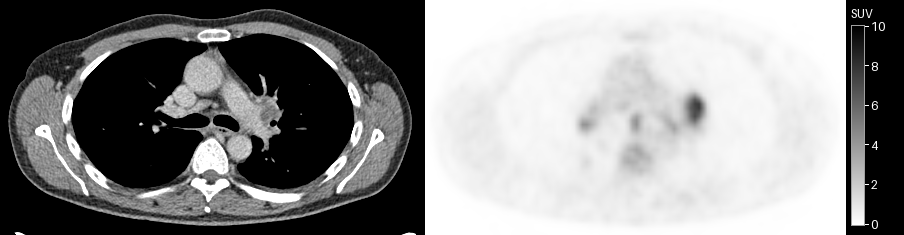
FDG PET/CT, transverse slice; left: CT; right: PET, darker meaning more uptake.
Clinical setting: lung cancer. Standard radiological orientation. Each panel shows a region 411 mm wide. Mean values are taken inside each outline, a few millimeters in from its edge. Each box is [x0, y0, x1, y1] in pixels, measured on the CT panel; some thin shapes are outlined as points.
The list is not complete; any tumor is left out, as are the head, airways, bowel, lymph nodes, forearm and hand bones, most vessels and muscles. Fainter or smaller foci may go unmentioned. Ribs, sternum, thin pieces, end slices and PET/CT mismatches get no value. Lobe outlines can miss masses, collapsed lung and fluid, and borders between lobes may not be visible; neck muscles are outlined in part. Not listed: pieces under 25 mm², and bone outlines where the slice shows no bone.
Thoracic level.
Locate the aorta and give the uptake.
At [186, 55, 222, 93] and [228, 135, 251, 159]; mean SUV 1.5.
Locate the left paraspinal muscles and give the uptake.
At [214, 189, 254, 211]; mean SUV 0.8.
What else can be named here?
Left ribs: [308, 44, 336, 68] and [348, 84, 359, 107] and [351, 121, 360, 145] and [323, 157, 345, 182] and [237, 184, 301, 202]
Upper lobe of the left lung: [220, 34, 351, 154]; mean SUV 0.4
Right scapula: outline 42,125 48,126 58,153 70,170 83,182 86,192 59,159 50,141 36,133 36,129
Lower lobe of the right lung: [94, 131, 199, 187]; mean SUV 0.6
Left scapula: outline 375,129 382,133 382,139 371,147 356,171 338,190 340,183 364,156
Right ribs: [80, 54, 106, 79] and [63, 97, 71, 122] and [67, 135, 79, 159] and [86, 166, 108, 188] and [139, 188, 173, 197]
Upper lobe of the right lung: [72, 38, 205, 162]; mean SUV 0.3
Lower lobe of the left lung: [238, 140, 336, 188]; mean SUV 0.5
Sternum: [198, 29, 229, 41]
Pulmonary artery: [223, 80, 268, 136]; mean SUV 1.8
Right paraspinal muscles: [166, 189, 203, 210]; mean SUV 0.7
Vertebra: [194, 138, 227, 173] and [191, 178, 228, 200]; mean SUV 2.7
A focus of increased uptake lies in the chest, left of the midline, next to the pulmonary artery and the upper lobe of the left lung, at [259, 93, 280, 126]; SUV up to 7.6 here. Focal uptake in the chest, near the midline, at [206, 115, 214, 130]: SUV up to 4.2 here. There is a focus of increased uptake in the right lung field, in or next to the upper lobe of the right lung (SUV up to 4.1 here), at [155, 120, 167, 129].